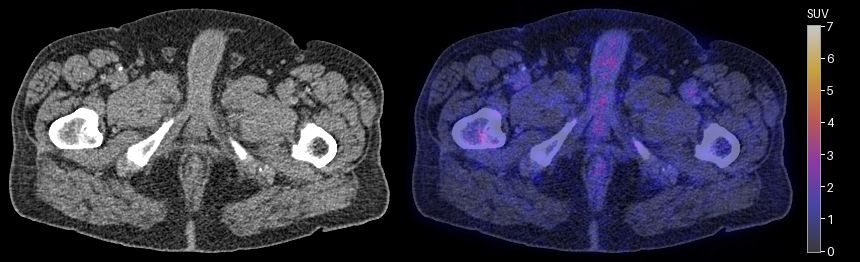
PET/CT with FDG, transverse slice; left: CT; right: fused PET/CT.
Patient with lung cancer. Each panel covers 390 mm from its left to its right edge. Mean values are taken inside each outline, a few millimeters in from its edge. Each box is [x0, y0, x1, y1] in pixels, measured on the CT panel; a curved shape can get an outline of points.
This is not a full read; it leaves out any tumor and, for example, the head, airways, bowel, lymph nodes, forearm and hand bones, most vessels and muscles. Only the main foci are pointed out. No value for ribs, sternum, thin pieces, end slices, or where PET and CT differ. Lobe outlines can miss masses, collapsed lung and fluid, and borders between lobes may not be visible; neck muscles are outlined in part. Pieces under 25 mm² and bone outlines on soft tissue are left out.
The slice passes through the pelvis.
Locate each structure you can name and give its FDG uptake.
| Structure | Location | Uptake |
|---|---|---|
| left gluteus maximus | [225, 179, 351, 232] | mean SUV 0.6 |
| right gluteus maximus | [38, 162, 161, 226] | mean SUV 0.6 |
| right iliopsoas muscle | [87, 95, 100, 109] | - |
| left ischiopubic ramus and ischium | [230, 139, 246, 158] | - |
| right ischiopubic ramus and ischium | outline 170,119 172,123 146,163 141,166 130,163 128,149 154,135 | mean SUV 1.2 |
| left femur | [291, 123, 336, 168] | mean SUV 1.2 |
| right femur | [48, 108, 101, 149] | mean SUV 1.4 |